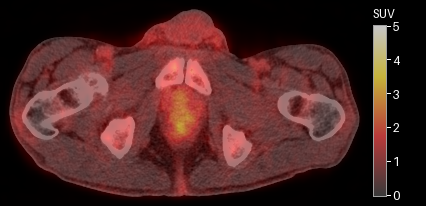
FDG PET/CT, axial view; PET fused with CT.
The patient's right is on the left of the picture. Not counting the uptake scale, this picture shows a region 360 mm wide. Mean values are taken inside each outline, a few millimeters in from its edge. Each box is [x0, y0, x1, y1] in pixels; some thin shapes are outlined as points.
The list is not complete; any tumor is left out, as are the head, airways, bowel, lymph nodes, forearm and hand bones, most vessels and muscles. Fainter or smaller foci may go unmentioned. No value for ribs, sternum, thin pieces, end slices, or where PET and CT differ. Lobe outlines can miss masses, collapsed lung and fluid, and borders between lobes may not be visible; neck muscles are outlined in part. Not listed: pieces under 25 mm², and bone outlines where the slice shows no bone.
Pelvic level.
[{"structure": "right femoral artery", "location": "[97, 47, 104, 54]"}, {"structure": "left gluteus maximus", "location": "[193, 140, 333, 186]", "uptake": "SUVmean about 0.6"}, {"structure": "right gluteus maximus", "location": "[39, 138, 164, 188]", "uptake": "SUVmean about 0.6"}, {"structure": "left iliopsoas", "location": "[276, 67, 304, 85]", "uptake": "SUVmean about 0.8"}, {"structure": "right iliopsoas", "location": "[59, 50, 95, 72]", "uptake": "SUVmean about 0.7"}, {"structure": "left ischium", "location": "[222, 126, 250, 166]", "uptake": "SUVmean about 1.3"}, {"structure": "left pubic bone", "location": "[185, 58, 210, 95]", "uptake": "SUVmean about 1.7"}, {"structure": "right ischium", "location": "[100, 116, 133, 157]", "uptake": "SUVmean about 1.4"}, {"structure": "right pubic bone", "location": "[156, 56, 184, 89]", "uptake": "SUVmean about 1.7"}, {"structure": "left femur", "location": "[277, 90, 344, 140]", "uptake": "SUVmean about 0.6"}, {"structure": "right femur", "location": "[22, 70, 108, 139]", "uptake": "SUVmean about 0.7"}]